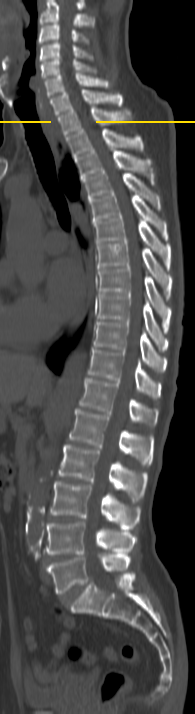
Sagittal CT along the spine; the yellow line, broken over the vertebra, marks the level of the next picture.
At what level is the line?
Level: T1.
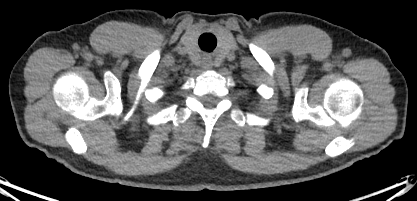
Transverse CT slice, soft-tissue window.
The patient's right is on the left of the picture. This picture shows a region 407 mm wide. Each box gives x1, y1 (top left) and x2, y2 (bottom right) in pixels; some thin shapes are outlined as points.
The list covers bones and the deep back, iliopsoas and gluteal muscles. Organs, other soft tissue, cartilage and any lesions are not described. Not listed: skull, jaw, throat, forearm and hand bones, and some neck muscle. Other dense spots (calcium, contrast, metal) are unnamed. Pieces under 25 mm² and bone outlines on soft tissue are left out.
T1 at x1=193 y1=71 x2=227 y2=95 and outline 189,99 197,101 205,109 215,108 224,101 230,103 212,125 205,146 204,120 188,105. Part of T2: x1=173 y1=109 x2=189 y2=124 and x1=232 y1=111 x2=245 y2=124. Left rib 1 at x1=256 y1=80 x2=271 y2=98. Left rib 2 at x1=246 y1=114 x2=267 y2=124. The right rib 1 is at x1=142 y1=81 x2=162 y2=101. Right rib 2: x1=147 y1=105 x2=176 y2=123. Left clavicle: x1=250 y1=45 x2=274 y2=79. Right clavicle at x1=137 y1=52 x2=158 y2=99 and x1=125 y1=103 x2=135 y2=119. The left humerus is at x1=322 y1=79 x2=362 y2=127. The right humerus is at x1=53 y1=73 x2=90 y2=115. Left scapula: x1=292 y1=87 x2=334 y2=125 and x1=326 y1=136 x2=352 y2=155. Right scapula at x1=72 y1=74 x2=121 y2=119 and x1=65 y1=127 x2=86 y2=152. The left paraspinal muscles are at x1=213 y1=117 x2=239 y2=148. Right paraspinal muscles: x1=173 y1=116 x2=202 y2=146.